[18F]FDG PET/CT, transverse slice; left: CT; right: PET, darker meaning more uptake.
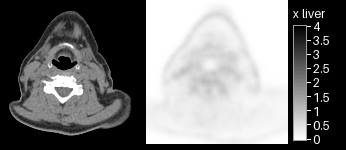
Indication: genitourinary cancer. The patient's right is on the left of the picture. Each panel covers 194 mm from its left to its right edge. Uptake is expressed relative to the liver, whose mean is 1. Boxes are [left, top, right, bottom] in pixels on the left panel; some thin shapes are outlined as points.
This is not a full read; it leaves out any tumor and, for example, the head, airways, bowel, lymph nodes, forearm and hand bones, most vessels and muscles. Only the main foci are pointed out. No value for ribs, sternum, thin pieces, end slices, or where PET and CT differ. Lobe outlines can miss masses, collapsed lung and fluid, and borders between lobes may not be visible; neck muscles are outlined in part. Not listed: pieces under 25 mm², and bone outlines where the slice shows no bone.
Level of the middle cervical spine.
| Structure | Location | Uptake |
|---|---|---|
| cervical vertebra | [43, 75, 82, 103] | mean uptake 0.9 times the liver's |